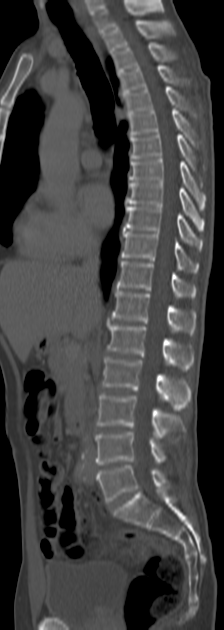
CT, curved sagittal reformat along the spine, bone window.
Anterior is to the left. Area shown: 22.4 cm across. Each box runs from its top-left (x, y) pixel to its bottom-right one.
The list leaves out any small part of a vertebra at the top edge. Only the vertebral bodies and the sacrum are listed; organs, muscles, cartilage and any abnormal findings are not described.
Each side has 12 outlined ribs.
Levels are numbered from the top of the neck down, with 7 cervical, then 12 thoracic (whether or not they carry ribs), then lumbar. Counted this way, this spine has six lumbar vertebrae, the last being L6. Such a spine can be numbered in other ways too.
C7 at (87, 0) to (103, 12) (only partly shown). T1: (94, 12) to (112, 29). T2: (104, 31) to (124, 48). T3 at (113, 50) to (135, 70). T4 at (119, 72) to (144, 91). T5: (126, 92) to (152, 112). The T6 vertebra is at (130, 114) to (157, 134). The T7 vertebra is at (133, 137) to (160, 158). T8: (133, 162) to (163, 179). T9: (131, 184) to (161, 203). T10: (128, 209) to (160, 230). The T11 vertebra is at (123, 234) to (157, 257). T12 at (119, 264) to (153, 287). L1 at (113, 291) to (149, 320). L2: (111, 326) to (146, 353). L3 at (104, 360) to (139, 386). L4: (98, 396) to (135, 425). L5 at (97, 432) to (133, 462). L6 at (98, 466) to (136, 499). The sacrum and coccyx are at (113, 492) to (205, 620).